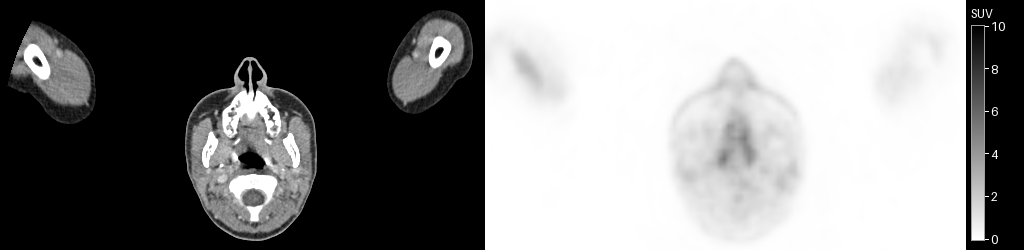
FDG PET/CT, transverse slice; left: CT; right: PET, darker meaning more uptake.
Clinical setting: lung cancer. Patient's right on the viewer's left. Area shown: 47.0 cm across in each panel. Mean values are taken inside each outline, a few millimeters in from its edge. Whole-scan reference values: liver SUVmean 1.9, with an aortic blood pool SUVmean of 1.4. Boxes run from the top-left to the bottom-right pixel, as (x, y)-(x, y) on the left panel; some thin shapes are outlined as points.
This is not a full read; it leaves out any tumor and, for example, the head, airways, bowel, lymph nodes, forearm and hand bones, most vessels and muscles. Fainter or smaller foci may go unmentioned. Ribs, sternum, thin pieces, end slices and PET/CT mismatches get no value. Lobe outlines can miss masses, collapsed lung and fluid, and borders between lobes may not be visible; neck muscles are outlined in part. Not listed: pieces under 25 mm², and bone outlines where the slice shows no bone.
Level of the upper cervical spine.
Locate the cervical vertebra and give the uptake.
At (234, 174)-(276, 195) and (249, 206)-(260, 220); SUVmean 2.1.
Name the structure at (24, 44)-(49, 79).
Right humerus, SUVmean 2.2.
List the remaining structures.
Left humerus: (429, 36)-(450, 67); SUVmean 0.4
An area of increased uptake lies at the level of the upper neck, near the midline, in front of the spine, covering (227, 113)-(272, 170); peak SUV 5.2 in this picture.